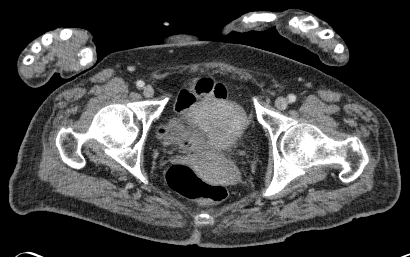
Axial CT, soft-tissue window.
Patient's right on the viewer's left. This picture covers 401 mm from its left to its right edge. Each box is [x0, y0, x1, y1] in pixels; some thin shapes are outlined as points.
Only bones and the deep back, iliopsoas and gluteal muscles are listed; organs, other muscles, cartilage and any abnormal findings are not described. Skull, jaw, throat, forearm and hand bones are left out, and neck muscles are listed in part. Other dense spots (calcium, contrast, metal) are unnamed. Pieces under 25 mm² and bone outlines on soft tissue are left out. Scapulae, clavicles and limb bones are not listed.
Pelvis.
| Structure | Location |
|---|---|
| left hip bone | outline 255,102 297,122 287,132 284,130 278,134 277,147 280,150 281,146 284,155 292,162 303,166 304,173 271,195 264,193 275,172 272,137 258,119 |
| right hip bone | outline 162,99 167,99 160,113 147,126 141,143 138,156 138,167 144,177 141,181 105,150 108,146 126,143 135,126 139,125 136,114 131,115 125,107 127,103 |
| coccyx or lowest sacrum | [196, 214, 209, 222] |
| left gluteus maximus | [224, 185, 364, 230] |
| right gluteus maximus | outline 47,160 54,160 73,173 160,200 177,213 178,222 171,227 161,226 68,195 45,179 42,166 |
| left iliopsoas | [299, 97, 334, 129] |
| right iliopsoas | [102, 77, 130, 98] |